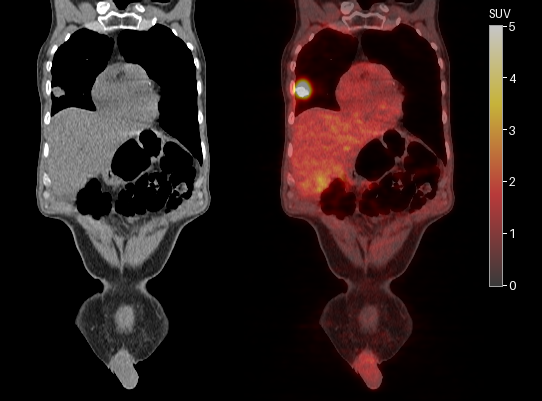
[18F]FDG PET/CT, coronal slice; left: CT; right: fused PET/CT.
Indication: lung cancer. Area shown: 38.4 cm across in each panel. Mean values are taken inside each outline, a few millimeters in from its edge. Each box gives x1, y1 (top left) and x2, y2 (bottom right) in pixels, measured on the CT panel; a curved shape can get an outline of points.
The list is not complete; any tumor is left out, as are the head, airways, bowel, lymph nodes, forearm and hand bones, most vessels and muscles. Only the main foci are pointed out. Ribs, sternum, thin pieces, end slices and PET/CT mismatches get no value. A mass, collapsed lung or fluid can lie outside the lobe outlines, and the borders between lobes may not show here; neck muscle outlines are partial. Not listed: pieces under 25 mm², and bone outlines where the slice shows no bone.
The plane lies in the front part of the trunk.
Gallbladder at x1=64 y1=193 x2=73 y2=201. The liver is at x1=48 y1=109 x2=143 y2=200, mean SUV 1.9. Middle lobe of the right lung x1=51 y1=71 x2=99 y2=113: mean SUV 0.5. The upper lobe of the left lung is at x1=155 y1=41 x2=179 y2=59. Upper lobe of the right lung x1=51 y1=30 x2=113 y2=70: mean SUV 0.3. Stomach with its contents, x1=102 y1=129 x2=164 y2=185, mean SUV 0.3. Heart muscle, outline 134,84 151,84 160,94 159,115 155,121 150,123 138,121 126,110 123,104 123,96 126,90, mean SUV 1.2. The right atrium is at x1=91 y1=69 x2=110 y2=104, mean SUV 1.5. Left ventricle x1=132 y1=90 x2=155 y2=119: mean SUV 1.5. Right ventricle, x1=100 y1=66 x2=149 y2=119, mean SUV 1.5. Pulmonary artery: x1=126 y1=64 x2=141 y2=68. Left clavicle at x1=136 y1=6 x2=143 y2=12. The right clavicle is at x1=97 y1=2 x2=108 y2=14, mean SUV 0.5. Sternum: x1=103 y1=11 x2=140 y2=29. The right ribs are at x1=65 y1=34 x2=69 y2=40 and x1=51 y1=45 x2=56 y2=53 and x1=46 y1=62 x2=50 y2=70 and x1=46 y1=82 x2=49 y2=93 and x1=45 y1=114 x2=49 y2=123 and x1=44 y1=144 x2=47 y2=155 and x1=43 y1=174 x2=49 y2=183. Left ribs at x1=172 y1=30 x2=175 y2=35 and x1=187 y1=43 x2=191 y2=50 and x1=194 y1=58 x2=197 y2=66 and x1=197 y1=82 x2=200 y2=95 and x1=198 y1=111 x2=201 y2=123 and x1=201 y1=142 x2=204 y2=156.
Focal uptake in the right lung field, in or next to the middle lobe of the right lung, at x1=50 y1=79 x2=67 y2=98: peak above the display maximum of SUV 5.